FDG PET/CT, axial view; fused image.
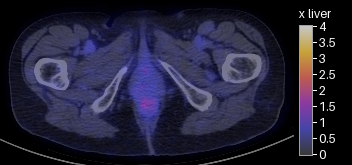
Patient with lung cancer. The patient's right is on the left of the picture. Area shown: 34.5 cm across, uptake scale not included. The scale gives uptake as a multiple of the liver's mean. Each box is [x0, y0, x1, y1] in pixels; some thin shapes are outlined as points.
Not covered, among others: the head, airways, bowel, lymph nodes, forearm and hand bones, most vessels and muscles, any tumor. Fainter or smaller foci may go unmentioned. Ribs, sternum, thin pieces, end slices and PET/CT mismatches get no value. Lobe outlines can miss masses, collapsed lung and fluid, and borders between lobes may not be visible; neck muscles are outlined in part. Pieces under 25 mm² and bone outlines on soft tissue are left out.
Pelvis.
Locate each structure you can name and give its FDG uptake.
Anatomy and uptake:
- Left gluteus maximus: [184, 90, 253, 135]; mean uptake 0.2 times the liver's
- Right gluteus maximus: [46, 96, 114, 136]; mean uptake 0.3 times the liver's
- Left iliopsoas: [214, 48, 226, 59]
- Left inferior pubic (ischiopubic) ramus and ischium: outline 159,60 171,66 194,87 209,93 211,101 208,107 200,110 193,106; mean uptake 0.2 times the liver's
- Right inferior pubic (ischiopubic) ramus and ischium: outline 123,68 126,69 110,104 103,111 94,112 91,105 104,93; mean uptake 0.2 times the liver's
- Left femur: [222, 53, 261, 82]; mean uptake 0.2 times the liver's
- Right femur: [34, 58, 68, 89]; mean uptake 0.3 times the liver's